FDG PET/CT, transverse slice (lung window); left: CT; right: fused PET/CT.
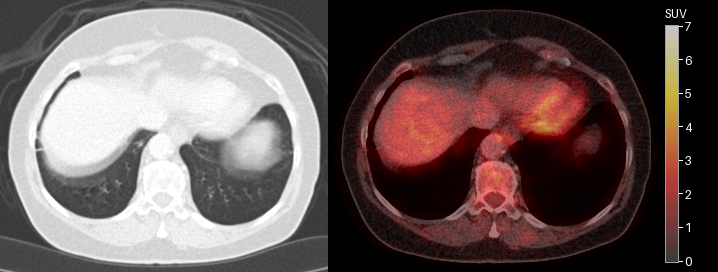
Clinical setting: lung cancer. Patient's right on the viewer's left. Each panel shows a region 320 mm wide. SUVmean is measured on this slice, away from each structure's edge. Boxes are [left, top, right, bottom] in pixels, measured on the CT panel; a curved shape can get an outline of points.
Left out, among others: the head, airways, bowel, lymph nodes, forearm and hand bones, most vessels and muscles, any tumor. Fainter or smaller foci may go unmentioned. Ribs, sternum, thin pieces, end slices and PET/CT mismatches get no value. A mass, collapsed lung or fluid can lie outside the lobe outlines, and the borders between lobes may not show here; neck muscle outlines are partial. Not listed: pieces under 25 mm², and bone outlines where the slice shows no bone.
Lower chest and upper abdomen.
The liver is at [44, 77, 184, 162], mean SUV 2.2. Lower lobe of the left lung [179, 103, 292, 224]: mean SUV 0.3, well below the liver. Lower lobe of the right lung, [34, 129, 152, 218] and [36, 83, 64, 136], mean SUV 0.3, well below the liver. Middle lobe of the right lung at [64, 71, 80, 82]. Heart muscle [208, 91, 251, 130]: mean SUV 2.5, similar to the liver. The right ventricle is at [179, 77, 235, 112], mean SUV 1.9, similar to the liver. The aorta is at [148, 134, 172, 158], mean SUV 1.7, below the liver. The IVC is at [136, 109, 166, 128], mean SUV 1.7, below the liver. Left paraspinal muscles [167, 217, 218, 245]: mean SUV 1.1. The right paraspinal muscles are at [102, 214, 157, 242], mean SUV 0.9. Vertebrae (parts of two levels), [138, 162, 187, 218] and [158, 222, 166, 236], mean SUV 2.4. The right ribs are at [44, 91, 52, 102] and [30, 125, 35, 145] and [44, 189, 69, 216] and [115, 204, 136, 219]. Left ribs at [267, 80, 280, 92] and [287, 111, 295, 125] and [293, 146, 300, 167] and [253, 205, 278, 225] and [193, 214, 212, 226].